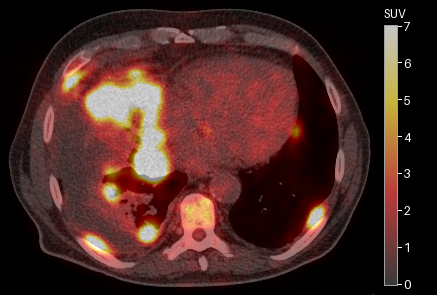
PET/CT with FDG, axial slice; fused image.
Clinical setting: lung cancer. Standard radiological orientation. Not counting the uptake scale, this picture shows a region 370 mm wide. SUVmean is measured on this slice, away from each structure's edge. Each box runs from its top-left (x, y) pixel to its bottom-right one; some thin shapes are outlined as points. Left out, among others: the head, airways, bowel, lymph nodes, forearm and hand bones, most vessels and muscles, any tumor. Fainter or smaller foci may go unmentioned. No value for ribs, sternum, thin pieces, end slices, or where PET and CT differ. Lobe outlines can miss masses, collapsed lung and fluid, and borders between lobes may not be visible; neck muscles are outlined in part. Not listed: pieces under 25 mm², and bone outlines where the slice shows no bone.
Chest.
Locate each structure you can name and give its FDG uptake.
| Structure | Location | Uptake |
|---|---|---|
| left lower lobe | (230, 117) to (336, 247) | SUVmean 0.5 |
| left upper lobe | (294, 57) to (333, 126) | SUVmean 0.5 |
| myocardium | outline (270, 63) (287, 68) (295, 76) (298, 87) (295, 119) (289, 135) (272, 155) (247, 161) (242, 154) (264, 147) (281, 129) (290, 95) (288, 80) (281, 73) (265, 73) (250, 85) (238, 106) (229, 112) (211, 113) (233, 92) (240, 80) | SUVmean 1.6 |
| left atrium | (176, 131) to (243, 169) | SUVmean 1.4 |
| right atrium | (134, 82) to (199, 141) | SUVmean 1.4 |
| left ventricle | (210, 73) to (289, 152) | SUVmean 1.7 |
| right ventricle | (179, 56) to (269, 115) | SUVmean 1.4 |
| aorta | (210, 173) to (241, 204) | SUVmean 1.4 |
| left deep back muscles | (207, 251) to (255, 272) | SUVmean 0.7 |
| right deep back muscles | (144, 253) to (196, 272) | SUVmean 0.8 |
| sternum | (173, 30) to (194, 42) | - |
| vertebrae (parts of two levels) | (165, 194) to (230, 258) and (199, 256) to (206, 269) | SUVmean 3.5 |
| right ribs | (62, 51) to (89, 76) and (43, 108) to (52, 142) and (51, 176) to (61, 209) and outline (79, 239) (86, 240) (88, 244) (117, 260) (135, 264) (117, 267) (103, 263) (91, 255) (80, 244) | - |
| left ribs | (327, 82) to (340, 115) and (334, 151) to (343, 182) and outline (322, 219) (324, 219) (323, 226) (306, 246) (286, 258) (271, 258) (271, 256) (286, 253) | - |
An area of increased uptake lies in the chest, right of the midline, next to the right atrium, covering (83, 66) to (171, 206); peak above SUV 7, the top of the scale. Focal uptake in the chest, left of the midline, next to the left lower lobe and a left rib, at (304, 203) to (326, 231): peak above SUV 7, the top of the scale. A focus of increased uptake lies in the chest, right of the midline, at (134, 218) to (161, 244); peak above SUV 7, the top of the scale. There is a focus of increased uptake in the chest, right of the midline, next to a right rib (peak above SUV 7, the top of the scale), at (82, 232) to (115, 255). A focus of increased uptake lies in the chest, right of the midline, next to a right rib, at (60, 67) to (89, 98); peak above SUV 7, the top of the scale. There is a focus of increased uptake in the left lung field, in or next to the left lower lobe (peak SUV 4.8 in this picture), at (292, 123) to (301, 139).